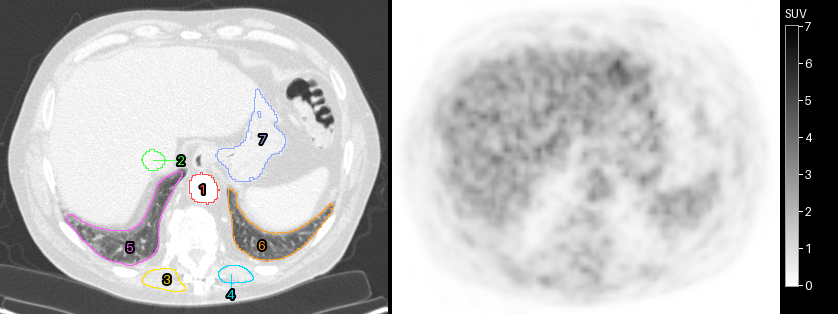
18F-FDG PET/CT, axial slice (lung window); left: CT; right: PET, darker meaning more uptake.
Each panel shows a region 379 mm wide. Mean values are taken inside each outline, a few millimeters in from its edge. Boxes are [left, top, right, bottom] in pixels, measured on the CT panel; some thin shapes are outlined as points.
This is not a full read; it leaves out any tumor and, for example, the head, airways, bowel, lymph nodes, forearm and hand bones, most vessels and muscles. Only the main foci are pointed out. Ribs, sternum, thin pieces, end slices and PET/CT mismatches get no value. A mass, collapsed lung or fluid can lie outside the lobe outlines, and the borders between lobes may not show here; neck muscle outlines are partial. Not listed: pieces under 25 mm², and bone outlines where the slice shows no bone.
Lower chest and upper abdomen.
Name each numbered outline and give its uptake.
1: aorta, SUVmean about 2.1
2: inferior vena cava, SUVmean about 2.1
3: right deep back muscles, SUVmean about 1.5
4: left deep back muscles, SUVmean about 0.8
5: right lower lobe, SUVmean about 0.7
6: left lower lobe, SUVmean about 0.5
7: stomach, SUVmean about 1.6
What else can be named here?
Liver: [50, 47, 254, 222]; SUVmean about 2.2
Spleen: [245, 168, 328, 228]; SUVmean about 2.0
Vertebrae (parts of two levels): [169, 206, 216, 262] and [185, 262, 210, 293]; SUVmean about 1.6
Right ribs: [43, 89, 54, 128] and [44, 159, 54, 191] and [60, 222, 83, 248] and [163, 247, 173, 263] and [114, 268, 136, 276]
Left ribs: [331, 69, 345, 98] and [345, 142, 351, 173] and [312, 215, 334, 244] and [255, 266, 276, 273]